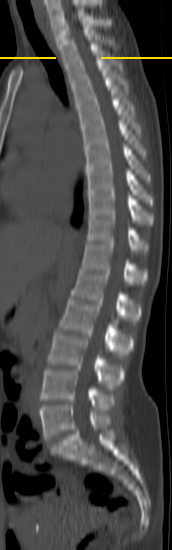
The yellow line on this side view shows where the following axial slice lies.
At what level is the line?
Level: T3.
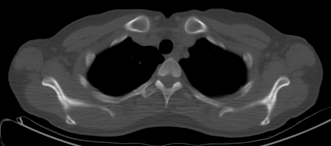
CT, axial slice, bone window.
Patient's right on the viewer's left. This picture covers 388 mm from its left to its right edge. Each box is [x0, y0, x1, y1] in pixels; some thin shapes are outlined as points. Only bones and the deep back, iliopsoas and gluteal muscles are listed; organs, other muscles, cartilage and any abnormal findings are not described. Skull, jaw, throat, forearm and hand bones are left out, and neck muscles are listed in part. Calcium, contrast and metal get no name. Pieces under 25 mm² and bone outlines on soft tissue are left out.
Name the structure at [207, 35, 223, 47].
Left 1st rib.
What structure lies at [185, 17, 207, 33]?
Left clavicle.
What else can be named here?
Right 4th rib: outline 153,78 141,93 118,102 105,101 96,95 99,93 120,98
Left scapula: outline 279,76 286,76 290,81 277,92 276,103 267,123 261,123 267,115 267,109 260,104 238,113 234,110 221,114 226,107 263,97
T3 vertebra: [158, 58, 180, 76] and [157, 85, 181, 104]
Right deep back muscles: [138, 92, 162, 110]
Left deep back muscles: [171, 92, 195, 111]
Right 3rd rib: [79, 76, 87, 86]
Part of T4: [142, 88, 154, 96] and [156, 80, 162, 85] and [174, 82, 180, 85]
Right 2nd rib: [85, 53, 93, 66]
Left 3rd rib: [241, 81, 252, 95]
Left 4th rib: [195, 93, 218, 105]
Right clavicle: [124, 16, 149, 31]
Left 2nd rib: [244, 53, 252, 67]
Right 1st rib: [111, 36, 125, 45]
Right scapula: outline 46,76 54,77 69,96 102,105 112,115 95,106 75,106 68,111 75,123 68,123 55,91 42,84